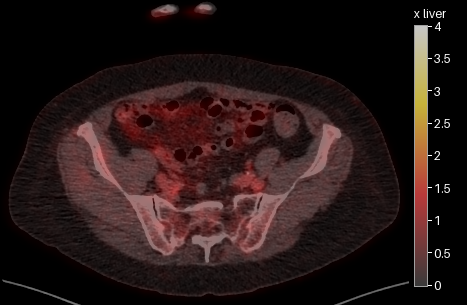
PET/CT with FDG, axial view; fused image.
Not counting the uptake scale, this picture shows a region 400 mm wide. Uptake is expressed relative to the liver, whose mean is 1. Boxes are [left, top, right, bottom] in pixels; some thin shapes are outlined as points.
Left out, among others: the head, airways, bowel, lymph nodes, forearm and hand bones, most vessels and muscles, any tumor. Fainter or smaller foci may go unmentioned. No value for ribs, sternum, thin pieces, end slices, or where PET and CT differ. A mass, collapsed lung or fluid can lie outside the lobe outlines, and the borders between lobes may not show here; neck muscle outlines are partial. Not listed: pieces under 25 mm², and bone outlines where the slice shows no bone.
Pelvic level.
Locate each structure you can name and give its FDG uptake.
The right iliac artery is at [156, 173, 165, 183]. Left iliac vein: [232, 174, 263, 189]. Right iliac vein: [160, 179, 172, 187]. Left deep back muscles [215, 244, 239, 263]: mean uptake 0.3 times the liver's. Right deep back muscles, [176, 244, 200, 264], mean uptake 0.2 times the liver's. Left gluteus maximus, [261, 233, 299, 253], mean uptake 0.3 times the liver's. Right gluteus maximus, outline 89,219 139,242 148,248 155,260 141,260 107,243 90,229, mean uptake 0.2 times the liver's. Left gluteus medius, outline 340,150 345,150 348,156 348,167 329,203 291,230 272,232 276,214 290,194 322,174, mean uptake 0.3 times the liver's. Right gluteus medius, outline 66,145 74,148 86,172 112,191 134,214 142,228 140,235 101,220 70,198 59,164 59,151, mean uptake 0.4 times the liver's. Right gluteus minimus outline 76,141 82,141 86,145 95,170 108,184 101,183 87,172 76,152: mean uptake 0.3 times the liver's. Left iliopsoas [255, 133, 320, 190]: mean uptake 0.3 times the liver's. Right iliopsoas, [99, 137, 155, 192], mean uptake 0.4 times the liver's. Left ilium outline 324,124 337,128 340,133 329,148 325,166 294,184 275,208 259,249 251,252 241,249 240,244 249,230 247,224 260,209 261,194 274,196 283,193 317,161: mean uptake 0.6 times the liver's. Right ilium outline 87,122 91,124 109,172 130,193 151,196 154,217 172,245 168,255 150,246 129,199 96,170 90,145 78,135 79,125: mean uptake 0.6 times the liver's. The sacrum is at [155, 194, 259, 260], mean uptake 0.5 times the liver's.